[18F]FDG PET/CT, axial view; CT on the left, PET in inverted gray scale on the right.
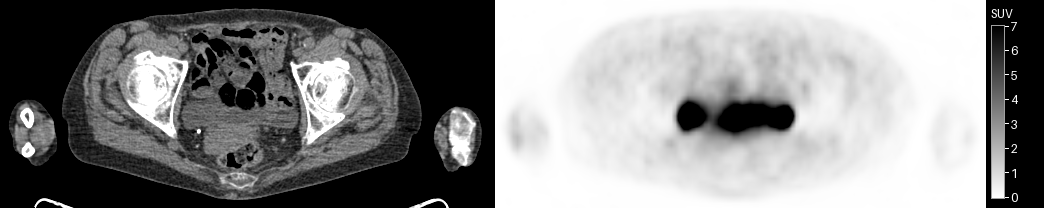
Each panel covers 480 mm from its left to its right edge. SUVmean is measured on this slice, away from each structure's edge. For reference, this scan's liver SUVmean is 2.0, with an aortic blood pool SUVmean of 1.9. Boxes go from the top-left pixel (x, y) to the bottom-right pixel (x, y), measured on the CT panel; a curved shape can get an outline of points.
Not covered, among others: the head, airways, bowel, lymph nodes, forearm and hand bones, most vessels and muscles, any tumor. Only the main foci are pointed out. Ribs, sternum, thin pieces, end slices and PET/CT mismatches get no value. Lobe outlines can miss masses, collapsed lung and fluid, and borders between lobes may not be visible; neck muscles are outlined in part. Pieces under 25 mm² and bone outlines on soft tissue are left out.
The slice passes through the pelvis.
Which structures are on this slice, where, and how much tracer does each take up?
Anatomy and uptake:
Bladder: (184, 100) to (234, 124); peak above the display maximum of SUV 7
Left external iliac or femoral artery: (302, 37) to (314, 48)
Right external iliac or femoral artery: (168, 35) to (178, 45)
Left external iliac or femoral vein: (293, 47) to (303, 56)
Right external iliac or femoral vein: (178, 41) to (187, 51)
Left gluteus maximus: outline (384, 121) (391, 123) (391, 130) (372, 148) (281, 179) (268, 177) (275, 169) (295, 163) (310, 152) (369, 131); mean SUV 0.8
Right gluteus maximus: outline (93, 114) (163, 144) (200, 166) (207, 179) (198, 179) (160, 160) (101, 142) (91, 131); mean SUV 0.7
Left gluteus medius: (370, 118) to (377, 123)
Right gluteus medius: (90, 55) to (112, 114); mean SUV 1.0
Left gluteus minimus: (368, 81) to (371, 91)
Right gluteus minimus: outline (116, 52) (113, 82) (127, 104) (127, 111) (118, 108) (105, 96) (105, 72); mean SUV 0.8
Left iliopsoas muscle: (304, 35) to (343, 62); mean SUV 1.0
Right iliopsoas muscle: (138, 29) to (177, 56); mean SUV 1.0
Left pelvic bone around the acetabulum: (291, 61) to (343, 145); mean SUV 0.8
Right pelvic bone around the acetabulum: (133, 51) to (187, 137); mean SUV 0.8
Coccyx or lowest sacrum: (231, 175) to (247, 187)
Left femur: (311, 67) to (355, 112); mean SUV 0.6
Right femur: (126, 65) to (167, 104); mean SUV 0.7
Increased uptake in or close to the bladder lies at (181, 97) to (299, 136); peak above the display maximum of SUV 7.